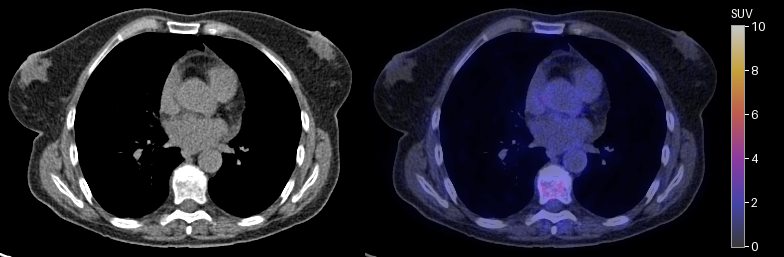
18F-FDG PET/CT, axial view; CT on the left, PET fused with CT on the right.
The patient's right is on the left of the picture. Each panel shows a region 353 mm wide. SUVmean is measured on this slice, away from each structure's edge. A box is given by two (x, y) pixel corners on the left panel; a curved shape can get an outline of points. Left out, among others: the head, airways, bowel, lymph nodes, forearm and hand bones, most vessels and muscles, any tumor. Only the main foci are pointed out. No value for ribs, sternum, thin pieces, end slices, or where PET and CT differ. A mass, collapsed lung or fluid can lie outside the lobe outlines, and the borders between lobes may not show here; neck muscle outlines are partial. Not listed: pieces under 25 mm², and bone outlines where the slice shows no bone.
Chest.
| Structure | Location | Uptake |
|---|---|---|
| left lower lobe | (209, 136)-(297, 215) | SUVmean about 0.4 |
| right lower lobe | (76, 127)-(182, 217) | SUVmean about 0.4 |
| right middle lobe | (75, 42)-(177, 134) | SUVmean about 0.4 |
| left upper lobe | (201, 36)-(300, 141) | SUVmean about 0.3 |
| right upper lobe | (124, 33)-(202, 57) | - |
| left atrium | (170, 115)-(225, 148) | SUVmean about 1.4 |
| right atrium | (158, 69)-(179, 112) | SUVmean about 1.4 |
| aorta | (176, 78)-(214, 112) and (198, 149)-(222, 172) | SUVmean about 1.6 |
| junction of the right ventricular outflow tract and the main pulmonary artery | (206, 64)-(235, 100) | SUVmean about 1.4 |
| left deep back muscles | (193, 222)-(232, 235) | SUVmean about 1.2 |
| right deep back muscles | (147, 221)-(185, 237) | SUVmean about 1.1 |
| left scapula | (293, 168)-(317, 200) | - |
| right scapula | (53, 176)-(82, 206) | - |
| sternum | (167, 21)-(199, 33) | - |
| vertebrae (parts of two levels) | (173, 165)-(205, 203) and (161, 210)-(212, 225) and (187, 226)-(191, 232) | SUVmean about 2.7 |
| right ribs | (89, 42)-(116, 74) and (67, 110)-(74, 129) and (70, 145)-(77, 164) and (79, 179)-(91, 203) and (112, 218)-(140, 228) | - |
| left ribs | (267, 55)-(291, 80) and (301, 112)-(308, 131) and (297, 147)-(303, 164) and (280, 181)-(292, 205) and (238, 216)-(262, 225) | - |